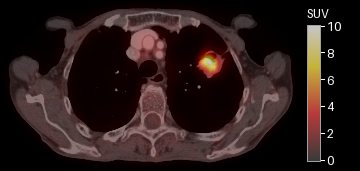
18F-FDG PET/CT, axial view; fused image.
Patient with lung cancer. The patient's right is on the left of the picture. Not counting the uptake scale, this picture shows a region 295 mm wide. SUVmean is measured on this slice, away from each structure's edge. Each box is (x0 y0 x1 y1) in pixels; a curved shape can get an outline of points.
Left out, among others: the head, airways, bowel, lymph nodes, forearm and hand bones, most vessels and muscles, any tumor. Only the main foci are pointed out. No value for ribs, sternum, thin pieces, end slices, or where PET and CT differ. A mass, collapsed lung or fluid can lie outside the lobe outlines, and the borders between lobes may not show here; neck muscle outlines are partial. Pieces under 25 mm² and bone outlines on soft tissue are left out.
The slice passes through the chest.
The lower lobe of the left lung is at (170 107 232 132), mean SUV 0.4. Upper lobe of the left lung, (157 25 243 115), mean SUV 0.4. Upper lobe of the right lung (68 27 146 130): mean SUV 0.3. Left paraspinal muscles (157 136 181 152): mean SUV 0.8. The right paraspinal muscles are at (124 136 147 153), mean SUV 0.8. The left scapula is at outline 266,93 276,93 278,98 267,100 262,107 260,120 239,137 237,145 243,148 236,152 224,152 208,157 212,152 224,148 246,127 257,121 262,98. The right scapula is at outline 28,94 41,94 48,118 73,140 95,147 99,154 95,155 87,150 63,150 62,148 69,145 68,139 46,119 38,102 29,102 26,99. The sternum is at (125 11 181 33). Vertebrae (parts of two levels), outline 148,87 161,88 163,121 168,127 176,128 183,138 177,139 173,132 165,132 153,144 146,136 134,132 122,141 128,128 142,123 139,99 and (151 147 155 155), mean SUV 1.1. Right ribs: (105 16 117 26) and (63 57 72 78) and (65 97 70 113) and (104 113 137 141) and (77 124 90 136). Left ribs at (192 19 198 25) and (231 51 241 73) and (244 88 247 101) and (236 107 244 121) and (180 130 185 136) and (196 131 223 139).
Focal uptake in the left lung field, in or next to the upper lobe of the left lung, at (198 51 220 75): SUV up to 9.9 here.